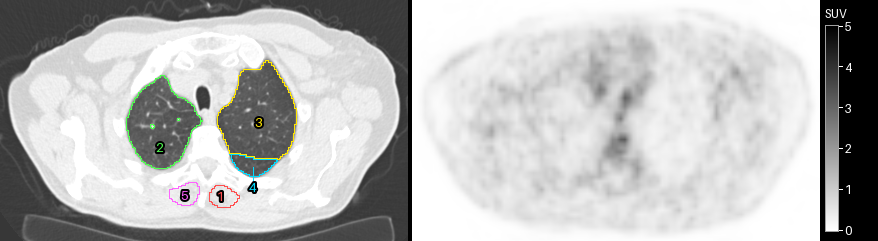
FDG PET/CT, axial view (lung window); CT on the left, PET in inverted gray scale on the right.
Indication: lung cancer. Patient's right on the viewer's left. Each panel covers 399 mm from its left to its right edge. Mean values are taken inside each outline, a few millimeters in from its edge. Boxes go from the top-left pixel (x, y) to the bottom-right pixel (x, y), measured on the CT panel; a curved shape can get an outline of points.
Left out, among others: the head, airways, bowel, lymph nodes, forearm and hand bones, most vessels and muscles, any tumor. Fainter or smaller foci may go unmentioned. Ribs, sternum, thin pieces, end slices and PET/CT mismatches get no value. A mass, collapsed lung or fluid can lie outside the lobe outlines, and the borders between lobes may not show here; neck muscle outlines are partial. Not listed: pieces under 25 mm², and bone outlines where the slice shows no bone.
The slice passes through the chest.
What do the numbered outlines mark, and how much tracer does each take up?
1: left deep back muscles, SUVmean 0.7
2: right upper lobe, SUVmean 0.6
3: left upper lobe, SUVmean 0.4
4: left lower lobe
5: right deep back muscles, SUVmean 0.6
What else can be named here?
Left clavicle: (222, 53) to (238, 65)
Right clavicle: (170, 52) to (192, 69); SUVmean 1.6
Left scapula: outline (345, 127) (349, 133) (336, 142) (335, 158) (318, 183) (320, 194) (328, 201) (316, 205) (309, 199) (278, 197) (271, 205) (268, 198) (274, 191) (293, 197) (313, 185) (331, 158) (330, 134)
Right scapula: outline (73, 116) (84, 125) (88, 158) (112, 180) (129, 177) (137, 181) (141, 193) (130, 186) (113, 187) (107, 181) (87, 174) (81, 180) (81, 198) (70, 194) (67, 186) (75, 179) (75, 143) (60, 127); SUVmean 1.0
Sternum: (179, 33) to (238, 55)
Vertebrae (parts of three levels): (195, 128) to (203, 132) and (192, 130) to (223, 159) and (172, 165) to (201, 187) and (210, 167) to (241, 190) and (198, 190) to (206, 205); SUVmean 2.1
Right ribs: outline (158, 48) (165, 48) (160, 73) (132, 94) (135, 80) and (114, 120) to (123, 136) and (154, 157) to (189, 184) and (126, 160) to (140, 173)
Left ribs: (245, 38) to (264, 67) and (297, 105) to (310, 121) and (289, 146) to (301, 164) and outline (226, 153) (229, 164) (247, 178) (264, 179) (265, 177) (279, 182) (274, 187) (254, 187) (250, 183) (244, 184) (238, 177) (227, 171) (223, 160)